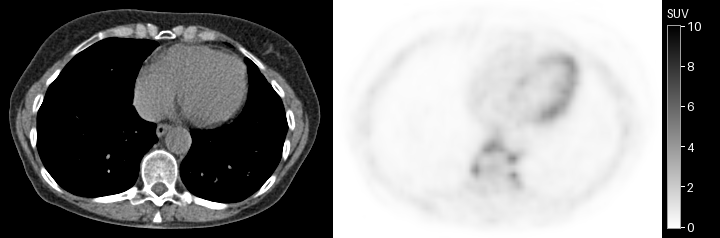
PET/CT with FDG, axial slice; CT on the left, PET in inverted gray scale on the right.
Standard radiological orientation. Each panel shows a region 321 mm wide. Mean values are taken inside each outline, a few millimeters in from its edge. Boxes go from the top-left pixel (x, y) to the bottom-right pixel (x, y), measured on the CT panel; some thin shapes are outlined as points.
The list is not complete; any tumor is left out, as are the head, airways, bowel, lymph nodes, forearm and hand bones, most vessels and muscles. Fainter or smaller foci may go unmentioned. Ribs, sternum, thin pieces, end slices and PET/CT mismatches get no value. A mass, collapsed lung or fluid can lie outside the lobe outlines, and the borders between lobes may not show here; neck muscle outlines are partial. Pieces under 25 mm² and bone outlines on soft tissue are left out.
Thoracic level.
| Structure | Location | Uptake |
|---|---|---|
| left lower lobe | (181, 83) to (288, 202) | SUVmean 0.4 away from the focus |
| right lower lobe | (38, 84) to (157, 197) | SUVmean 0.3 |
| right middle lobe | (48, 38) to (157, 99) | SUVmean 0.2 |
| left upper lobe | (245, 58) to (266, 89) | - |
| myocardium | outline (222, 54) (234, 55) (243, 61) (248, 72) (248, 89) (243, 102) (231, 116) (218, 122) (196, 122) (192, 115) (209, 117) (220, 114) (238, 94) (241, 85) (239, 67) (232, 60) (221, 60) (189, 90) (183, 105) (179, 99) (179, 89) (187, 78) (202, 64) | SUVmean 2.0 |
| left atrium | (184, 107) to (189, 116) | - |
| right atrium | (133, 64) to (177, 119) | SUVmean 1.1 |
| left ventricle | (184, 61) to (240, 116) | SUVmean 1.9 |
| right ventricle | (156, 46) to (221, 89) | SUVmean 1.1 |
| aorta | (165, 126) to (191, 154) | SUVmean 1.3 |
| inferior vena cava | (139, 114) to (161, 120) | - |
| left deep back muscles | (164, 204) to (211, 220) | SUVmean 0.6 |
| right deep back muscles | (112, 203) to (154, 219) | SUVmean 0.7 |
| sternum | (156, 32) to (174, 37) | - |
| vertebrae (parts of two levels) | (130, 150) to (186, 205) and (155, 211) to (160, 220) | SUVmean 1.9 |
| right ribs | (73, 33) to (101, 53) and (47, 70) to (58, 85) and (33, 95) to (41, 113) and (30, 129) to (35, 148) and (42, 169) to (60, 191) and (96, 188) to (136, 201) | - |
| left ribs | (242, 50) to (263, 68) and (272, 81) to (283, 97) and (287, 110) to (294, 129) and (282, 141) to (289, 159) and (255, 177) to (274, 196) and (184, 193) to (224, 208) | - |
There is a focus of increased uptake in the chest, left of the midline, next to the left lower lobe and the spine (peak SUV 4.6 in this picture), at (175, 157) to (185, 164). Focal uptake in the chest, near the midline, next to the right lower lobe and the spine, at (149, 138) to (163, 153): peak SUV 4.3 in this picture. Focal uptake at the edge of the left lower lobe, at (176, 172) to (185, 185): peak SUV 4.2 in this picture. At the edge of a vertebra, degenerative change or muscle can take up FDG; infection, inflammation or a tumor can look the same.